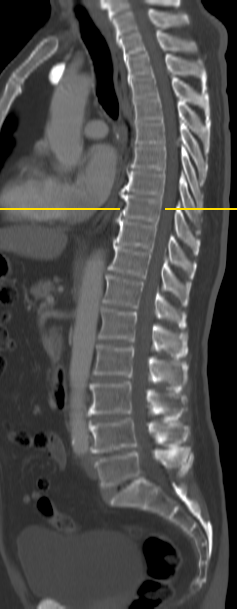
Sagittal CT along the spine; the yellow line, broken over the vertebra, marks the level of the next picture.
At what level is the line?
The line runs through the body of T9.
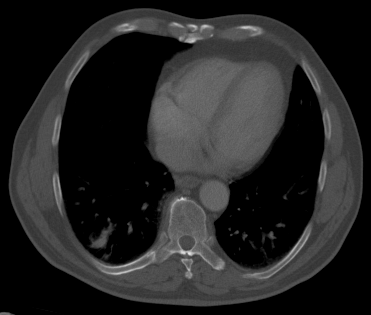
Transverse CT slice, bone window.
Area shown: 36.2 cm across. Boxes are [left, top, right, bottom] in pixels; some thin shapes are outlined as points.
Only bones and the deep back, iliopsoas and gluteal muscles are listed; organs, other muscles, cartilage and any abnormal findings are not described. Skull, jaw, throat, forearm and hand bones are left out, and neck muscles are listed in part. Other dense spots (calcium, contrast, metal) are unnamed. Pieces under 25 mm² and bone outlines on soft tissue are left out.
[{"structure": "part of T7", "location": "[186, 272, 191, 277]"}, {"structure": "part of T8", "location": "[181, 258, 193, 271]"}, {"structure": "T9 vertebra", "location": "[155, 198, 220, 269]"}, {"structure": "left 6th rib", "location": "[303, 61, 320, 94]"}, {"structure": "left 7th rib", "location": "[323, 110, 330, 138]"}, {"structure": "left 8th rib", "location": "[318, 162, 325, 191]"}, {"structure": "left 9th rib", "location": "outline 307,225 310,225 310,234 299,251 282,268 265,278 243,277 247,273 265,272 282,261 300,240 and [220, 259, 224, 268] and [208, 237, 211, 244]"}, {"structure": "right 6th rib", "location": "[66, 51, 88, 87]"}, {"structure": "right 7th rib", "location": "[52, 115, 60, 144]"}, {"structure": "right 8th rib", "location": "[53, 173, 62, 215]"}, {"structure": "right 9th rib", "location": "outline 164,233 166,240 152,262 142,268 122,274 107,274 93,261 109,267 136,261 156,247"}, {"structure": "sternum", "location": "[183, 33, 204, 42]"}, {"structure": "left deep back muscles", "location": "[194, 261, 233, 288]"}, {"structure": "right deep back muscles", "location": "[138, 259, 182, 281]"}]